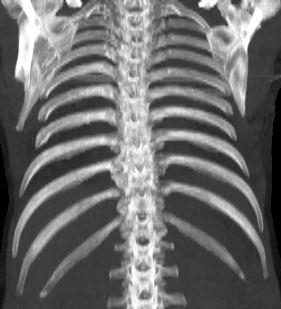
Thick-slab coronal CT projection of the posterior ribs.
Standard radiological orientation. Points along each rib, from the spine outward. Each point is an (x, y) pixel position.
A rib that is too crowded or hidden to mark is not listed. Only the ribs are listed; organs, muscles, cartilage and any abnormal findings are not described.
Right 1st rib: (84, 8)
Left 2nd rib: (206, 24)
Right 3rd rib: (106, 22) (85, 23)
Left 3rd rib: (164, 25) (185, 24)
Right 4th rib: (106, 34) (86, 35)
Left 4th rib: (165, 40) (186, 39) (206, 46)
Right 5th rib: (106, 49) (85, 51)
Left 5th rib: (164, 55) (184, 55) (205, 60)
Right 6th rib: (104, 68) (83, 69) (61, 78)
Left 6th rib: (161, 73) (183, 73) (203, 78)
Right 7th rib: (102, 90) (80, 94) (60, 100)
Left 7th rib: (160, 92) (181, 91) (201, 96)
Right 8th rib: (102, 114) (81, 117) (61, 124)
Left 8th rib: (160, 112) (181, 110) (202, 117)
Right 9th rib: (105, 139) (84, 143) (64, 150)
Left 9th rib: (162, 135) (183, 134) (205, 141)
Right 10th rib: (108, 165) (87, 172) (68, 181)
Left 10th rib: (166, 161) (187, 160) (208, 169)
Right 11th rib: (111, 193) (91, 201) (71, 214)
Left 11th rib: (168, 186) (189, 190) (211, 199)
Right 12th rib: (113, 224) (93, 241) (72, 258)
Left 12th rib: (171, 219) (193, 232) (214, 246)